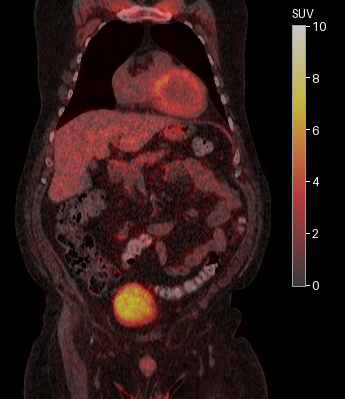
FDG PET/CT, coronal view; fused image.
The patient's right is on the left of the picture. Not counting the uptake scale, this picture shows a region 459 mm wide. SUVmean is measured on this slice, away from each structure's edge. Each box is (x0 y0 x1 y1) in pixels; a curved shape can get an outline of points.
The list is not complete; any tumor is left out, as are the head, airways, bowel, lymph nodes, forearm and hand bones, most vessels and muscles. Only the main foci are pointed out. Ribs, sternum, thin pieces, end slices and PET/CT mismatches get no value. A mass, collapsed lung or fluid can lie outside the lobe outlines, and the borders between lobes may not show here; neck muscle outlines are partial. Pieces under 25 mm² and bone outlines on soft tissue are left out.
The plane lies in the front part of the trunk.
| Structure | Location | Uptake |
|---|---|---|
| urinary bladder | (116 290 153 325) | peak SUV 7.5 in this picture |
| gallbladder | (89 161 95 168) | - |
| liver | (49 111 173 201) | SUVmean about 2.2 |
| right lower lobe | outline 80,111 85,111 77,113 74,117 66,121 65,123 62,123 61,125 57,126 62,116 67,116 68,114 75,114 76,112 | - |
| right middle lobe | (63 64 119 115) | SUVmean about 0.4 |
| left upper lobe | outline 169,24 186,26 201,43 224,117 211,100 209,88 199,75 180,61 171,51 159,46 152,38 151,30 154,26 168,26 | SUVmean about 0.3 |
| right upper lobe | (80 22 142 68) | SUVmean about 0.3 |
| pancreas | outline 157,150 163,150 163,156 151,164 143,163 142,168 135,172 135,181 131,185 130,192 128,192 124,188 122,170 126,168 131,159 140,154 156,152 | SUVmean about 1.9 |
| stomach | (164 120 194 139) | SUVmean about 2.2 |
| myocardium | outline 173,67 189,69 203,82 207,106 198,117 186,119 185,117 169,115 155,108 155,82 | SUVmean about 3.2 |
| right atrium | (110 60 135 106) | SUVmean about 1.4 |
| left ventricle | (167 73 201 113) | SUVmean about 2.5 |
| right ventricle | (134 54 174 108) | SUVmean about 1.9 |
| portal and splenic vein | (112 137 118 143) | - |
| sternum | (127 6 164 20) | - |
| right ribs | (99 22 105 29) and (85 37 90 46) and (77 54 81 63) and (73 73 76 81) and (68 90 72 98) and (59 109 64 115) and (49 131 52 139) and (46 157 51 164) | - |
| left ribs | (183 22 191 27) and (197 36 203 44) and (207 54 212 65) and (214 77 217 85) and (220 96 225 104) and (228 118 231 128) and (234 150 238 162) | - |
A focus of increased uptake lies in the lower neck or upper chest, left of the midline, next to the sternum, at (156 2 175 14); peak SUV 4.1 in this picture. Focal uptake in the lower neck or upper chest, right of the midline, next to the sternum, at (116 6 129 10): peak SUV 3.3 in this picture.